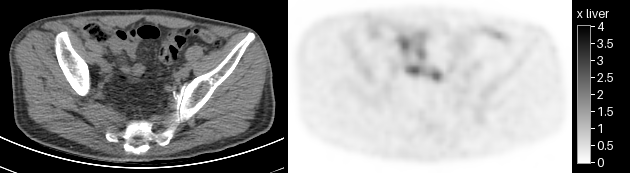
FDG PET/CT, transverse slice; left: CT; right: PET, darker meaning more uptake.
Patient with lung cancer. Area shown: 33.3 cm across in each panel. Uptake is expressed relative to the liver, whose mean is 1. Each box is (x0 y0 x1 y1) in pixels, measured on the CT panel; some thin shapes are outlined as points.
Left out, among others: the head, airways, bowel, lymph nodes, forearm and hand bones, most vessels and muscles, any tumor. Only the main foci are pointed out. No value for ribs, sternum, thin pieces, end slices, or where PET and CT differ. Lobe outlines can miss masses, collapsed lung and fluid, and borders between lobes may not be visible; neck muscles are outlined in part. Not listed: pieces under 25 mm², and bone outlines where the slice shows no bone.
The slice passes through the pelvis.
The left iliac artery is at (185 64 189 68). Right iliac artery: (98 58 104 63). Left iliac vein: (177 67 188 78). Right iliac vein: (100 62 110 72). Left gluteus maximus (171 112 248 150): mean uptake 0.3 times the liver's. Right gluteus maximus, outline 28,90 51,107 98,130 105,145 96,148 42,125 29,108 26,95, mean uptake 0.3 times the liver's. Left gluteus medius (204 53 263 116): mean uptake 0.3 times the liver's. The right gluteus medius is at outline 27,38 33,41 41,64 58,90 73,102 73,108 44,100 28,88 19,57 19,46, mean uptake 0.3 times the liver's. The left gluteus minimus is at outline 250,45 256,47 257,53 245,72 227,88 216,92 216,88 234,70, mean uptake 0.3 times the liver's. The right gluteus minimus is at outline 43,35 50,40 52,53 69,88 55,79 41,56 39,37, mean uptake 0.4 times the liver's. The left iliopsoas is at (185 35 242 74), mean uptake 0.3 times the liver's. Right iliopsoas outline 54,24 64,26 84,43 97,45 99,56 91,62 84,61 67,35 52,28: mean uptake 0.4 times the liver's. The left ilium is at outline 249,33 254,37 231,72 192,115 181,119 180,105 186,87 194,79 216,68, mean uptake 0.6 times the liver's. The right ilium is at (55 32 88 95), mean uptake 0.7 times the liver's. Sacrum, (106 122 174 153) and (174 88 184 110) and (174 112 178 124), mean uptake 0.4 times the liver's.
Further areas of uptake in the abdomen or pelvis: (121 67 130 72) and (114 41 119 47); brightest of these: peak uptake 2.5 times the liver's mean.